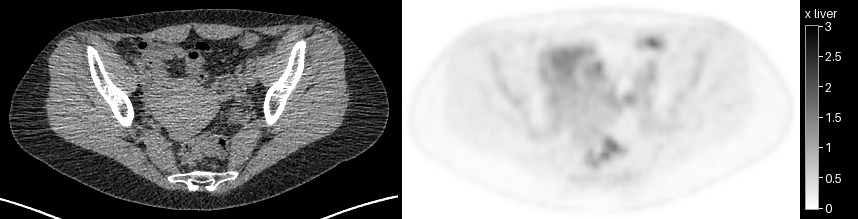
[18F]FDG PET/CT, transverse slice; CT on the left, PET in inverted gray scale on the right.
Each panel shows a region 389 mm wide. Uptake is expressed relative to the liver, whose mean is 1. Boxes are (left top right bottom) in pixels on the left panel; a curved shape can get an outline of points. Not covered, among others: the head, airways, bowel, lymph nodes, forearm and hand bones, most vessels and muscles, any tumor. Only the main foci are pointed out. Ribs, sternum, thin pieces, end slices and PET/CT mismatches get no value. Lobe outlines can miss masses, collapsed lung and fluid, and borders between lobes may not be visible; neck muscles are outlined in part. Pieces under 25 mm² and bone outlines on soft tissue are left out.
Pelvic level.
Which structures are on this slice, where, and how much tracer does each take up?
| Structure | Location | Uptake |
|---|---|---|
| left iliac artery | (246 58 252 67) | - |
| right iliac artery | (135 59 143 70) | - |
| left iliac vein | (243 68 255 86) | - |
| right iliac vein | (139 70 149 84) | - |
| left gluteus maximus | outline 340,99 343,101 342,117 331,130 290,150 257,174 246,175 247,165 273,139 314,118 | mean uptake 0.2 times the liver's |
| right gluteus maximus | outline 53,115 75,119 142,151 162,173 166,184 153,183 126,164 70,140 59,132 53,123 | mean uptake 0.2 times the liver's |
| left gluteus medius | (284 39 343 123) | mean uptake 0.3 times the liver's |
| right gluteus medius | outline 58,50 68,51 75,86 117,130 81,118 53,114 50,109 52,56 | mean uptake 0.3 times the liver's |
| left gluteus minimus | outline 315,39 323,41 319,66 303,92 292,98 293,88 306,66 307,45 | mean uptake 0.3 times the liver's |
| right gluteus minimus | outline 73,47 83,51 89,78 108,104 108,110 96,106 79,84 | mean uptake 0.3 times the liver's |
| left iliopsoas | (252 28 300 84) | mean uptake 0.3 times the liver's |
| right iliopsoas | (90 36 135 92) | mean uptake 0.3 times the liver's |
| left ilium | (264 39 306 126) | mean uptake 0.5 times the liver's |
| right ilium | outline 87,45 94,48 109,80 131,102 134,111 131,127 119,123 109,102 93,83 | mean uptake 0.5 times the liver's |
| sacrum | (167 170 237 191) | mean uptake 0.4 times the liver's |